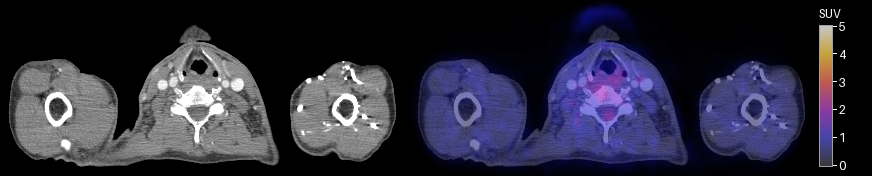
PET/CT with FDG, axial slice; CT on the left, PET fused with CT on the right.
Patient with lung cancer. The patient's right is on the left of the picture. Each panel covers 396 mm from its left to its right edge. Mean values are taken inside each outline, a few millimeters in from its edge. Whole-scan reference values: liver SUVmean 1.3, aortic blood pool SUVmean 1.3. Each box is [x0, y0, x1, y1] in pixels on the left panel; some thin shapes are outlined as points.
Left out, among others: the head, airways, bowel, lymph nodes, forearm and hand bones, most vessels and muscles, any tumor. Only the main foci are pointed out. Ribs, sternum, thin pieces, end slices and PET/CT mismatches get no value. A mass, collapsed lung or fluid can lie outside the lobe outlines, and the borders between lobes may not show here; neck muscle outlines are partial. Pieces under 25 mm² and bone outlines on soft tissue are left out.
Level of the lower cervical spine.
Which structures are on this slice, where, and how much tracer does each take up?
| Structure | Location | Uptake |
|---|---|---|
| left deep back muscles (part) | [206, 133, 222, 145] | - |
| right deep back muscles (part) | [171, 128, 188, 144] | - |
| left humerus | [332, 93, 359, 127] | SUVmean 0.5 |
| right humerus | [45, 92, 72, 126] | SUVmean 0.5 |
| right scapula | [61, 140, 70, 149] | - |
| cervical vertebrae (parts of two levels) | [174, 86, 220, 104] and [209, 103, 222, 110] and [174, 105, 187, 113] and [171, 108, 207, 141] | SUVmean 1.7 |